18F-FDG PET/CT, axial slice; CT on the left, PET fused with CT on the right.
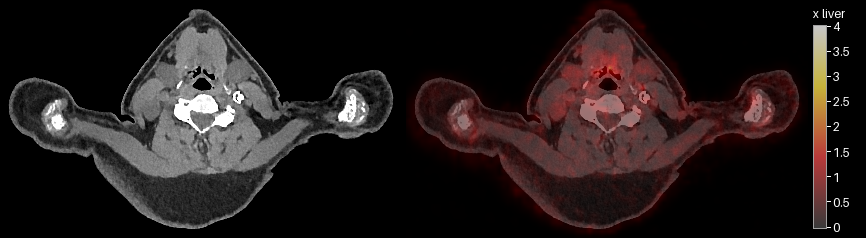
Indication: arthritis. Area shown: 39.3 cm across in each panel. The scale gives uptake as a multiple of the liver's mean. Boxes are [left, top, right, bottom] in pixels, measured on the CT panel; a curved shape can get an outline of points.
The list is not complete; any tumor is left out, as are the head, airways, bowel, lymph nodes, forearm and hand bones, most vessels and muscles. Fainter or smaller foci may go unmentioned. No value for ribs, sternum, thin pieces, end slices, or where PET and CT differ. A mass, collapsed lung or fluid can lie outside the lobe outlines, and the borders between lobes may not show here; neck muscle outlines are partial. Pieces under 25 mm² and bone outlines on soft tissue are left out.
Middle of the neck.
| Structure | Location | Uptake |
|---|---|---|
| left clavicle | [334, 90, 358, 122] | mean uptake 0.5 times the liver's |
| right clavicle | [50, 104, 72, 131] | - |
| left scapula | [360, 103, 365, 111] | - |
| right scapula | [42, 104, 50, 123] | - |
| cervical vertebrae (parts of two levels) | [190, 95, 216, 112] and [174, 100, 190, 123] and [217, 112, 233, 117] and [216, 116, 233, 128] | - |
A focus of increased uptake lies in the middle of the neck, near the midline, in front of the spine, at [201, 59, 210, 72]; peak uptake 1.9 times the liver's mean. There is a focus of increased uptake in the middle of the neck, right of the midline, in front of the spine (peak uptake 1.6 times the liver's mean), at [188, 70, 194, 73].